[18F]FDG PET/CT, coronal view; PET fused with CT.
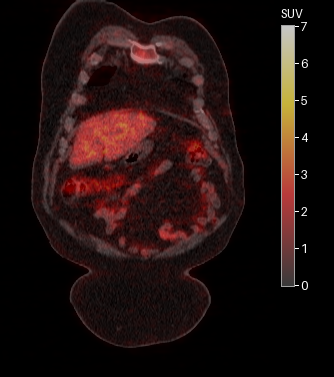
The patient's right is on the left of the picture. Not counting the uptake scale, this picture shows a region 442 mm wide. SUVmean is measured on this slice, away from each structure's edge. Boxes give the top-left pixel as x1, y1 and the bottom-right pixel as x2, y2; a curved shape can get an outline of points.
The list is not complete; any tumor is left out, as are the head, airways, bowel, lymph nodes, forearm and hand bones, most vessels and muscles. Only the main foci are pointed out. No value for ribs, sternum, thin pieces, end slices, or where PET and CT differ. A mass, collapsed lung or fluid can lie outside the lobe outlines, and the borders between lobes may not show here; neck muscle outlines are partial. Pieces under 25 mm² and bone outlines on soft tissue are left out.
The plane lies in the front part of the trunk.
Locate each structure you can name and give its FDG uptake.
[{"structure": "liver", "location": "x1=68 y1=113 x2=156 y2=170", "uptake": "SUVmean 2.4"}, {"structure": "right middle lobe", "location": "x1=88 y1=71 x2=111 y2=83"}, {"structure": "right upper lobe", "location": "x1=100 y1=68 x2=112 y2=72"}, {"structure": "stomach", "location": "x1=121 y1=141 x2=153 y2=164", "uptake": "SUVmean 0.6"}, {"structure": "sternum", "location": "x1=130 y1=41 x2=157 y2=63"}]